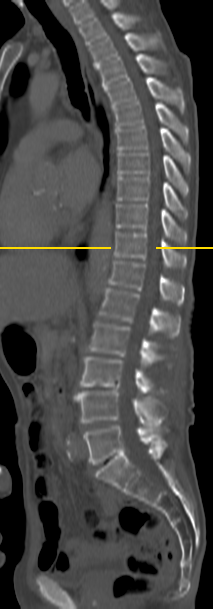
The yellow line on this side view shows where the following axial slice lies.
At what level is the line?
The line runs through the body of T11.
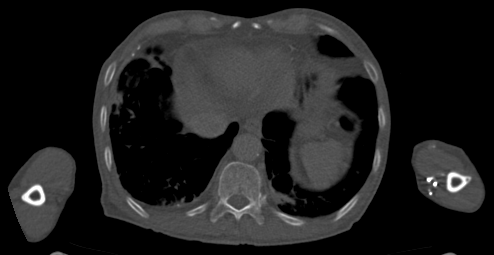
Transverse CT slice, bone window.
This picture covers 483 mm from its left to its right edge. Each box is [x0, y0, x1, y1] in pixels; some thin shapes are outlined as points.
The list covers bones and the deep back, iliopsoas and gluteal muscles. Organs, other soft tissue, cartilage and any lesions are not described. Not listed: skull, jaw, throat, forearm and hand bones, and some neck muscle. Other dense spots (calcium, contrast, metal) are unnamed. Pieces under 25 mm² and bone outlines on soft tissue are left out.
Structures:
T11 vertebra: [210, 161, 262, 223]
Left 7th rib: [364, 61, 376, 82]
Left 8th rib: [379, 106, 384, 126]
Left 9th rib: [374, 149, 379, 169]
Left 10th rib: [334, 195, 358, 220]
Left 11th rib: [274, 211, 304, 225] and [262, 196, 265, 204]
Right 7th rib: [105, 61, 115, 83]
Right 8th rib: [100, 106, 105, 129]
Right 9th rib: [105, 146, 110, 168]
Right 10th rib: [126, 197, 147, 216]
Right 11th rib: [187, 205, 206, 216]
Left humerus: [446, 171, 470, 192]
Right humerus: [21, 184, 45, 206]
Left deep back muscles: [242, 218, 295, 237]
Right deep back muscles: [177, 217, 233, 234]